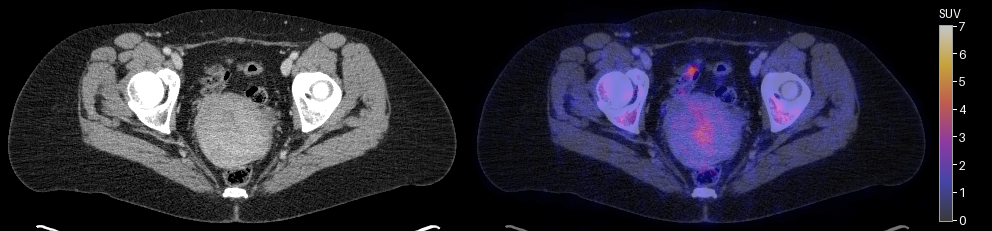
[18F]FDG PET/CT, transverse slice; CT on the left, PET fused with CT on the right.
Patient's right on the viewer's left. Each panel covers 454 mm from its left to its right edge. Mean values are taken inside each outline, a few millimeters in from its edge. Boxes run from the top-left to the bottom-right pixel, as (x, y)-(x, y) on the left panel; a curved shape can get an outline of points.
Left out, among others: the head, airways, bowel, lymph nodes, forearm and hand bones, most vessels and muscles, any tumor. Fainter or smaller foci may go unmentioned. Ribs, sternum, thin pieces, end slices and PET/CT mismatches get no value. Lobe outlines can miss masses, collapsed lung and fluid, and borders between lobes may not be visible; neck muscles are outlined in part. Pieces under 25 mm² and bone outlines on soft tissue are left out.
Pelvis.
Left external iliac or femoral artery: (291, 50)-(297, 58). Right external iliac or femoral artery: (163, 47)-(170, 54). Left external iliac or femoral vein at (281, 58)-(293, 74). The right external iliac or femoral vein is at (171, 53)-(182, 68). Left gluteus maximus, outline (383, 118) (382, 135) (370, 148) (324, 166) (288, 188) (277, 191) (267, 188) (272, 175) (297, 156) (324, 141), SUVmean about 0.6. Right gluteus maximus outline (87, 123) (140, 139) (191, 164) (202, 173) (208, 188) (195, 191) (137, 160) (97, 148) (84, 135): SUVmean about 0.6. Left gluteus medius (346, 64)-(383, 128): SUVmean about 0.8. Right gluteus medius (80, 75)-(106, 122): SUVmean about 0.9. Left gluteus minimus, (331, 61)-(357, 123), SUVmean about 0.8. The right gluteus minimus is at (101, 90)-(128, 118). The left iliopsoas is at (295, 39)-(336, 71), SUVmean about 0.9. The right iliopsoas is at (132, 43)-(163, 66), SUVmean about 0.7. The left ilium and acetabulum are at (292, 73)-(340, 131), SUVmean about 1.8. The right hip bone around the acetabulum is at (132, 69)-(179, 132), SUVmean about 1.7. Coccyx or lowest sacrum at (223, 187)-(246, 197). Left femur: (316, 84)-(327, 96). Right femur, (127, 71)-(163, 108), SUVmean about 1.6.